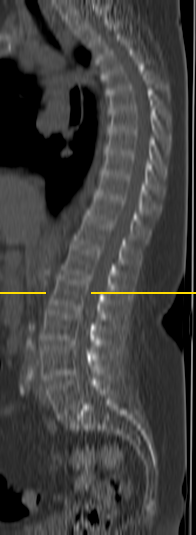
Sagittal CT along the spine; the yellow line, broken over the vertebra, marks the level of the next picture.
The line crosses the L2 vertebral body.
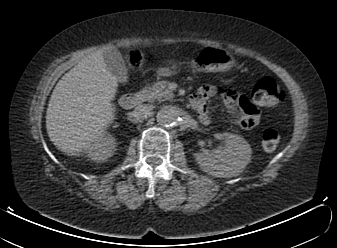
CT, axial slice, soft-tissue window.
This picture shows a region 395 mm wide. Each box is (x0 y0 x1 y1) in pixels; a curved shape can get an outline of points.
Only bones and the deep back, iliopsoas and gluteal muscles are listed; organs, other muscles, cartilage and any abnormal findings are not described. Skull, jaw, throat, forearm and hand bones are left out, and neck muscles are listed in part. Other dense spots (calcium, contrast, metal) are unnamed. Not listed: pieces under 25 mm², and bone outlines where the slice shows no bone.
[{"structure": "part of L1", "location": "(141 169 153 196) and (155 171 165 177)"}, {"structure": "L2 vertebra", "location": "outline 150,128 160,128 167,133 168,160 171,165 185,172 174,169 171,177 167,178 163,169 156,168 163,162 157,155 149,155 144,159 151,168 145,167 139,176 135,174 133,166 122,168 139,160 143,132"}, {"structure": "left 11th rib", "location": "(272 154 281 162)"}, {"structure": "left 12th rib", "location": "(226 178 239 183)"}, {"structure": "right 11th rib", "location": "(42 142 56 162)"}, {"structure": "right 12th rib", "location": "(81 174 94 178)"}, {"structure": "left deep back muscles", "location": "(158 175 210 210)"}, {"structure": "right deep back muscles", "location": "(89 175 144 206)"}, {"structure": "left psoas", "location": "(174 142 185 164)"}, {"structure": "right psoas", "location": "(127 141 134 160)"}]